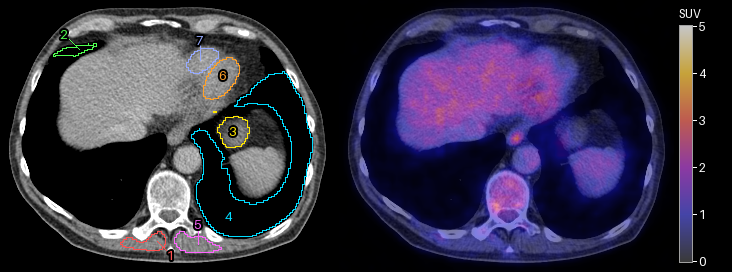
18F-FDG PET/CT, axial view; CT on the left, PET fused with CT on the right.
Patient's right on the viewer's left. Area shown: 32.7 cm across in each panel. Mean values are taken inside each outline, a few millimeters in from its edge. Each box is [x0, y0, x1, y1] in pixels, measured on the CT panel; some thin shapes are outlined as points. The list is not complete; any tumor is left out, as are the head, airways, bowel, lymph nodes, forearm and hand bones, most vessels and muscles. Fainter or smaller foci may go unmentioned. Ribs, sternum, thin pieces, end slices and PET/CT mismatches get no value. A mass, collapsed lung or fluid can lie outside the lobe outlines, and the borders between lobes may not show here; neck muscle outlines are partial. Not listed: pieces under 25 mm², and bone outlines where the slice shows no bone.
Level of the lung bases and upper abdomen.
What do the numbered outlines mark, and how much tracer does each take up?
1: right paraspinal muscles, mean SUV 0.9
2: middle lobe of the right lung
3: stomach with its contents
4: lower lobe of the left lung, mean SUV 0.3
5: left paraspinal muscles, mean SUV 0.6
6: heart muscle
7: right ventricle
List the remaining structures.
Liver: [57, 42, 187, 149]; mean SUV 1.9
Lower lobe of the right lung: [22, 56, 165, 227]; mean SUV 0.3
Upper lobe of the left lung: [262, 48, 282, 73]
Spleen: [228, 147, 284, 196]; mean SUV 1.4
Aorta: [173, 145, 201, 172]; mean SUV 1.3
IVC: [114, 119, 145, 141]; mean SUV 1.4
Sternum: [153, 21, 170, 25]
Vertebra: [136, 171, 199, 240]; mean SUV 1.9
Right ribs: [31, 70, 41, 90] and [20, 117, 24, 133] and [20, 156, 28, 173] and [43, 196, 67, 215] and [131, 228, 137, 235] and [99, 230, 127, 237]
Left ribs: [287, 68, 298, 87] and [308, 114, 313, 130] and [307, 164, 312, 184] and [267, 219, 290, 236] and [205, 228, 222, 241]